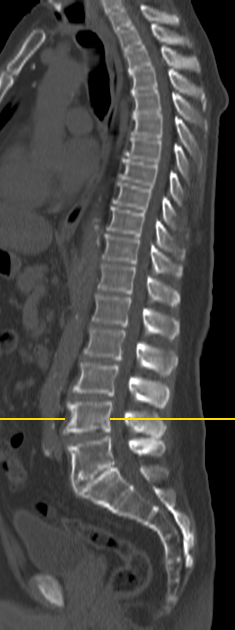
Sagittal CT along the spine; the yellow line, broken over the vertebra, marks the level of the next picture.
Level: L4.
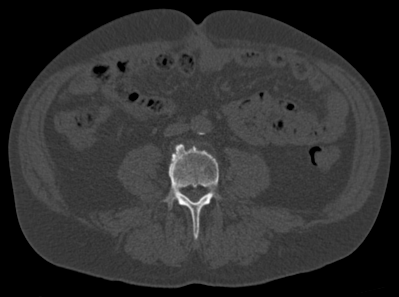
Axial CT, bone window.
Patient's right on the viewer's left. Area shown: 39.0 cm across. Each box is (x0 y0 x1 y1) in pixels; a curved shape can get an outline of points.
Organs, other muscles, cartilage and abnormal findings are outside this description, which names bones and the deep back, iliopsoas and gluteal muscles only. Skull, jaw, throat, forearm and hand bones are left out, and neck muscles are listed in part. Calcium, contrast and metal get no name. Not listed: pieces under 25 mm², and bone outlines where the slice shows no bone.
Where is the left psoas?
At (227 150 268 196).
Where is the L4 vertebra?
At (164 146 220 238).
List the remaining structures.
Left deep back muscles: (204 208 264 264)
Right deep back muscles: (129 211 191 263)
Right psoas: (119 145 160 195)